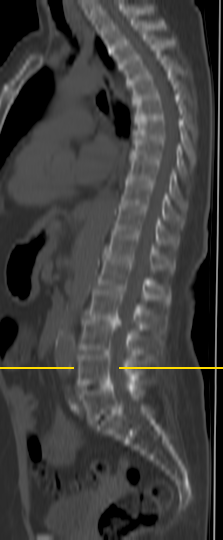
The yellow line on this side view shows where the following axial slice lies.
The slice is at L4.
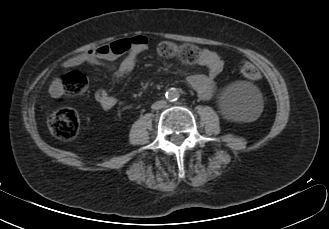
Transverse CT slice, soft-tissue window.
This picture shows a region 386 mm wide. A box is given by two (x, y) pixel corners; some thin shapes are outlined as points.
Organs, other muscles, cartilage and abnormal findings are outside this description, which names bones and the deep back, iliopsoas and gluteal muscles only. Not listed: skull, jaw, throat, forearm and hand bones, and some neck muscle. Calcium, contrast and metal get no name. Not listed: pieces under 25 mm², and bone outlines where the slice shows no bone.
On this slice:
- L4 vertebra: outline (173, 107) (187, 109) (193, 117) (196, 131) (203, 137) (214, 139) (203, 143) (197, 141) (193, 146) (185, 147) (182, 152) (182, 176) (179, 176) (177, 157) (172, 150) (159, 147) (140, 149) (156, 139) (161, 114)
- Left deep back muscles: (186, 146)-(227, 184)
- Right deep back muscles: (128, 154)-(176, 189)
- Left psoas: (197, 107)-(218, 134)
- Right psoas: (130, 115)-(152, 144)